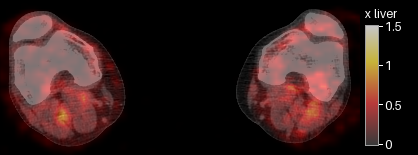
PET/CT with FDG, transverse slice; fused image.
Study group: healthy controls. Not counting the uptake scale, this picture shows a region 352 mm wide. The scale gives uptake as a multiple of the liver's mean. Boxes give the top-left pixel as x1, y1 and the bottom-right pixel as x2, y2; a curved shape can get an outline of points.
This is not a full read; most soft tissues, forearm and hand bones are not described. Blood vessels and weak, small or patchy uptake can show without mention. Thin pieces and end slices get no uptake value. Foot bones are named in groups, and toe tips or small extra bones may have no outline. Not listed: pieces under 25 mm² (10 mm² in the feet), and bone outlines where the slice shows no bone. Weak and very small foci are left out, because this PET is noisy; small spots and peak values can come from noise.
At or near the knees.
Left femur x1=258 y1=29 x2=344 y2=101: mean uptake 0.2 times the liver's. Right femur x1=14 y1=30 x2=101 y2=104: mean uptake 0.1 times the liver's. The left patella is at x1=305 y1=13 x2=342 y2=38, mean uptake 0.3 times the liver's. The right patella is at x1=13 y1=15 x2=51 y2=41, mean uptake 0.1 times the liver's.